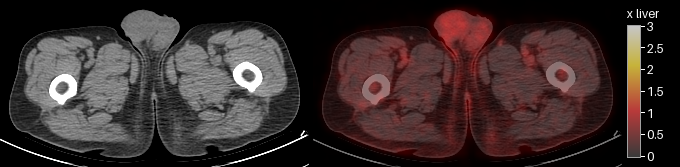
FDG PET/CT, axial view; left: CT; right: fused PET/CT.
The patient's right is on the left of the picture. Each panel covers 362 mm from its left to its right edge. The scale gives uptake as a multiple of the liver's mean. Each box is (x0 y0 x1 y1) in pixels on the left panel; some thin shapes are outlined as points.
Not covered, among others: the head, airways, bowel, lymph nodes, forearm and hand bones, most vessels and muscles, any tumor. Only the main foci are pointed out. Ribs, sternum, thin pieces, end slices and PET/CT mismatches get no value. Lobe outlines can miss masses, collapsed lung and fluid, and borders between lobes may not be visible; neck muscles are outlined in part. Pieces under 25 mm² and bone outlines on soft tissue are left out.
Upper thighs.
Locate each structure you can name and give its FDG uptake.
On this slice:
Left gluteus maximus: (200 99 263 138); mean uptake 0.2 times the liver's
Right gluteus maximus: (46 111 122 140); mean uptake 0.3 times the liver's
Left femur: (233 62 262 91); mean uptake 0.4 times the liver's
Right femur: (49 74 76 104); mean uptake 0.4 times the liver's